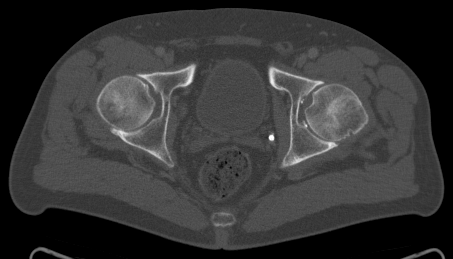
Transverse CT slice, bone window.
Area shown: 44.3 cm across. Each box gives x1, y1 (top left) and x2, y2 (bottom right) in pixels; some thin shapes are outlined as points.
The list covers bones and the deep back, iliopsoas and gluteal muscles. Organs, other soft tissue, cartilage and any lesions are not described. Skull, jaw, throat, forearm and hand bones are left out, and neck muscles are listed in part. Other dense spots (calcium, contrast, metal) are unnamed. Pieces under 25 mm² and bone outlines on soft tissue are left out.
Pelvic level.
Left pelvic bone around the acetabulum at outline 271,64 281,71 322,81 317,90 307,94 299,104 299,117 315,131 337,140 336,147 290,167 280,167 291,136 289,100 269,82 267,68. Right pelvic bone around the acetabulum: outline 192,63 196,64 193,80 171,98 165,134 166,148 173,161 169,167 153,154 124,142 115,134 114,126 136,126 146,119 154,100 153,111 157,110 158,97 154,89 149,85 147,88 135,74 177,71. Coccyx or lowest sacrum at x1=214 y1=212 x2=234 y2=227. Left femur: x1=304 y1=83 x2=368 y2=141. Right femur: x1=95 y1=74 x2=155 y2=130. Left gluteus maximus at x1=247 y1=164 x2=411 y2=230. The right gluteus maximus is at x1=44 y1=148 x2=200 y2=227. The left gluteus medius is at x1=374 y1=126 x2=403 y2=168. Right gluteus medius: x1=46 y1=77 x2=82 y2=153. Left gluteus minimus: outline 380,100 385,103 385,130 376,140 368,145 363,145 364,140 380,122. The right gluteus minimus is at outline 80,95 83,95 91,119 108,137 106,142 94,139 84,130 75,111 75,103. The left iliopsoas muscle is at x1=309 y1=51 x2=362 y2=77. The right iliopsoas muscle is at x1=107 y1=40 x2=157 y2=68.